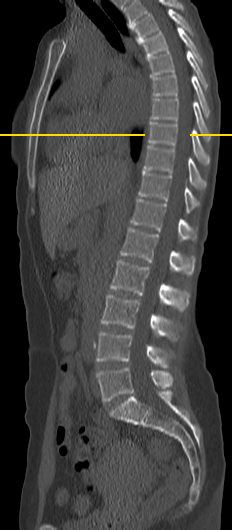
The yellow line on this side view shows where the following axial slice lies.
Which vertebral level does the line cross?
The line crosses the T9 vertebral body.
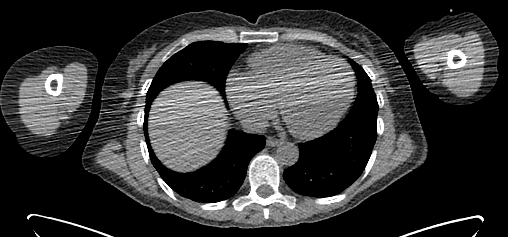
Axial CT, soft-tissue window.
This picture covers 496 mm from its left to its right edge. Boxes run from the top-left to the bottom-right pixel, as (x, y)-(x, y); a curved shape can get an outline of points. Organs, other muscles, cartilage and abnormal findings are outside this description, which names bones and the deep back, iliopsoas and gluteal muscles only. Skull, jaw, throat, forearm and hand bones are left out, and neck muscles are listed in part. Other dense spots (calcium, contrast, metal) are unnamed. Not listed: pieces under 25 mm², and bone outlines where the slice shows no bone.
[{"structure": "part of T8", "location": "(264, 209)-(268, 218)"}, {"structure": "T9 vertebra", "location": "(234, 156)-(294, 210)"}, {"structure": "left 5th rib", "location": "(363, 66)-(374, 78)"}, {"structure": "left 6th rib", "location": "(377, 92)-(382, 105)"}, {"structure": "left 7th rib", "location": "(377, 119)-(382, 133)"}, {"structure": "left 8th rib", "location": "(363, 151)-(376, 178)"}, {"structure": "left 9th rib", "location": "(318, 194)-(344, 202)"}, {"structure": "right 4th rib", "location": "(163, 48)-(173, 59)"}, {"structure": "right 5th rib", "location": "(141, 79)-(151, 93)"}, {"structure": "right 6th rib", "location": "(137, 109)-(143, 124)"}, {"structure": "right 7th rib", "location": "(140, 142)-(148, 162)"}, {"structure": "right 8th rib", "location": "(158, 179)-(174, 198)"}, {"structure": "right 9th rib", "location": "(203, 202)-(226, 208)"}, {"structure": "sternum", "location": "(241, 32)-(277, 42)"}, {"structure": "left humerus", "location": "(447, 50)-(466, 68)"}, {"structure": "right humerus", "location": "(45, 74)-(62, 95)"}, {"structure": "left deep back muscles", "location": "(271, 205)-(314, 219)"}, {"structure": "right deep back muscles", "location": "(223, 205)-(262, 221)"}]